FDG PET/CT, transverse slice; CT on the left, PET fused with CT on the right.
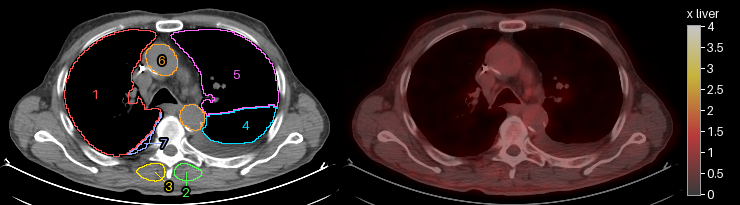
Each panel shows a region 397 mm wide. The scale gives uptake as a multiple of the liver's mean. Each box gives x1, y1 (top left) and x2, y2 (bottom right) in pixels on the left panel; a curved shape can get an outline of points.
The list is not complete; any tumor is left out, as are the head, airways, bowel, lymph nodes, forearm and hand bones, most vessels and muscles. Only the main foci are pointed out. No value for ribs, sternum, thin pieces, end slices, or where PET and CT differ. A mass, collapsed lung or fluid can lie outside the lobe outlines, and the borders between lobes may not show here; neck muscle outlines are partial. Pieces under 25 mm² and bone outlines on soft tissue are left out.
Chest.
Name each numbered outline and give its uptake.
1: right upper lobe, mean uptake 0.2 times the liver's
2: left deep back muscles, mean uptake 0.4 times the liver's
3: right deep back muscles, mean uptake 0.7 times the liver's
4: left lower lobe, mean uptake 0.2 times the liver's
5: left upper lobe, mean uptake 0.2 times the liver's
6: aorta, mean uptake 0.7 times the liver's
7: right lower lobe
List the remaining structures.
Left scapula: outline 295,132 302,137 299,142 284,145 255,169 253,178 243,178 244,168 269,157 290,134
Right scapula: outline 39,131 49,133 77,162 95,168 94,178 84,178 82,169 56,143 37,140 35,134
Sternum: x1=156 y1=20 x2=182 y2=31
Vertebrae (parts of two levels): x1=164 y1=117 x2=182 y2=130 and outline 163,122 167,130 174,132 175,126 182,131 179,144 186,153 200,161 199,165 185,159 170,166 160,160 144,160 144,156 152,156 159,149 158,126 and x1=167 y1=168 x2=171 y2=177
Right ribs: x1=83 y1=30 x2=113 y2=48 and x1=58 y1=70 x2=66 y2=93 and x1=61 y1=115 x2=73 y2=135 and x1=85 y1=149 x2=118 y2=164
Left ribs: x1=230 y1=28 x2=257 y2=43 and x1=276 y1=68 x2=284 y2=94 and x1=269 y1=117 x2=281 y2=140 and outline 184,139 192,148 208,157 229,159 251,153 254,157 237,167 210,165 198,155 186,150 183,146